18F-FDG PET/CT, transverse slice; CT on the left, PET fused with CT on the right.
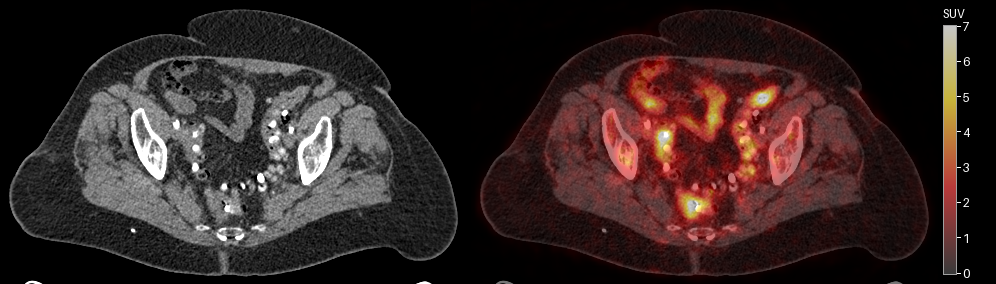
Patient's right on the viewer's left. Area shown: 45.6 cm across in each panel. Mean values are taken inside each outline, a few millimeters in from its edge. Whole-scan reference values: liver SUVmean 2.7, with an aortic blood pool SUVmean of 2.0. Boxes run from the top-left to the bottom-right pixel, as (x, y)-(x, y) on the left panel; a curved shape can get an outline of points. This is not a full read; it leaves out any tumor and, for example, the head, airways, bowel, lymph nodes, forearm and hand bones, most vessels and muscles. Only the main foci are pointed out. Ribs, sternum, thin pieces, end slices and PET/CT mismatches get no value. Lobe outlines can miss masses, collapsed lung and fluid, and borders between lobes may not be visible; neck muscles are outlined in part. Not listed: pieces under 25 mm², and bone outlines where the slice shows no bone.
Pelvis.
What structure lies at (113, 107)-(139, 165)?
Right gluteus minimus, mean SUV 0.9.
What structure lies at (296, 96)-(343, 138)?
Left iliopsoas muscle, mean SUV 1.4.
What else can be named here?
Left external iliac vein: (284, 132)-(293, 146)
Left iliac bone: (297, 116)-(332, 185); mean SUV 2.1
Left external iliac artery: (288, 119)-(295, 132)
Left gluteus minimus: outline (345, 116) (355, 123) (352, 149) (343, 163) (325, 177) (341, 140) (341, 123); mean SUV 1.0
Right iliopsoas muscle: (127, 93)-(170, 137); mean SUV 1.4
Left gluteus maximus: outline (371, 175) (380, 176) (386, 186) (386, 194) (380, 202) (330, 212) (283, 237) (268, 234) (274, 224) (311, 196) (343, 189); mean SUV 0.7
Sacrum: (216, 227)-(244, 240) and (197, 224)-(209, 229) and (251, 224)-(264, 229)
Right pelvic bone: (131, 109)-(166, 178); mean SUV 2.5
Right gluteus maximus: outline (91, 170) (161, 199) (196, 230) (204, 233) (206, 240) (180, 239) (161, 226) (94, 202) (85, 189); mean SUV 0.8
Right external iliac vein: (173, 129)-(183, 140)
Right external iliac artery: (173, 116)-(178, 126)
Left gluteus medius: outline (367, 123) (376, 127) (383, 141) (373, 174) (321, 189) (327, 179) (352, 166) (359, 158) (359, 133); mean SUV 0.9
Right gluteus medius: outline (94, 107) (106, 115) (106, 138) (113, 151) (153, 187) (152, 192) (121, 177) (105, 177) (88, 166) (80, 126) (88, 110); mean SUV 1.0
There is increased uptake outside the named organs at (212, 195)-(236, 217), (185, 129)-(201, 156), (281, 90)-(301, 105), (237, 101)-(246, 129), (174, 99)-(184, 107) and (277, 143)-(282, 148) (brightest of these: peak above the display maximum of SUV 7).